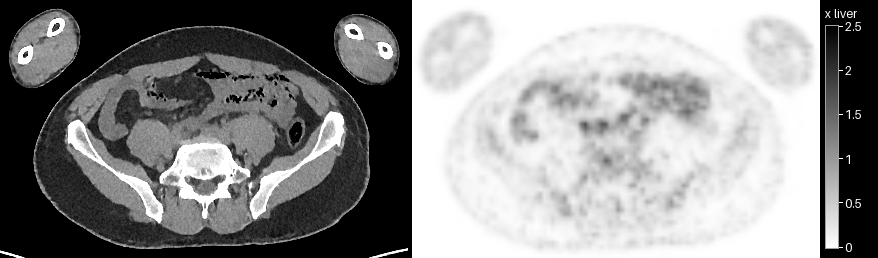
PET/CT with FDG, axial view; left: CT; right: PET, darker meaning more uptake.
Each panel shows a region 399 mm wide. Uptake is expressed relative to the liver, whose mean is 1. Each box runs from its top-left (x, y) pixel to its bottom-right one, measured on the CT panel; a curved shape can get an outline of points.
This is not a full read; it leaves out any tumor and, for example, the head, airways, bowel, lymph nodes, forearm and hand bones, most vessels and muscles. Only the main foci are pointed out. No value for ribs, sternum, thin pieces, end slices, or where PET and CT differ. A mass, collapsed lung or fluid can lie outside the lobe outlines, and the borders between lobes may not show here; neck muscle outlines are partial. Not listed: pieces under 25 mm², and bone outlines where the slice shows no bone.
Pelvic level.
The left iliac artery is at (223, 121) to (231, 129). Right iliac artery at (172, 121) to (187, 131). The left iliac vein is at (201, 124) to (230, 142). Right iliac vein: (172, 132) to (183, 145). The left deep back muscles are at (212, 198) to (247, 231), mean uptake 0.3 times the liver's. Right deep back muscles (164, 195) to (200, 231): mean uptake 0.3 times the liver's. The right gluteus maximus is at (131, 215) to (142, 220). Left gluteus medius outline (332, 147) (337, 147) (336, 159) (330, 171) (316, 185) (287, 202) (271, 205) (271, 195) (281, 183): mean uptake 0.2 times the liver's. Right gluteus medius outline (72, 150) (77, 150) (134, 190) (142, 203) (140, 210) (103, 193) (75, 162): mean uptake 0.2 times the liver's. Left psoas, (231, 115) to (273, 159), mean uptake 0.2 times the liver's. Left iliacus, outline (318, 124) (316, 142) (304, 157) (291, 165) (266, 171) (272, 161) (299, 149), mean uptake 0.2 times the liver's. Right psoas (129, 121) to (173, 163): mean uptake 0.2 times the liver's. Right iliacus outline (94, 140) (99, 141) (114, 157) (139, 166) (143, 170) (143, 176) (128, 173) (107, 162) (95, 146): mean uptake 0.2 times the liver's. Left ilium outline (330, 109) (340, 111) (343, 119) (338, 142) (282, 179) (267, 197) (263, 213) (253, 221) (248, 206) (261, 188) (262, 177) (286, 171) (300, 163) (315, 148) (325, 114): mean uptake 0.5 times the liver's. The right ilium is at outline (76, 117) (82, 120) (89, 142) (99, 156) (126, 176) (148, 183) (152, 196) (163, 208) (160, 222) (147, 216) (144, 203) (134, 188) (84, 155) (67, 138) (67, 126), mean uptake 0.6 times the liver's. Sacrum at (248, 180) to (254, 190). The vertebra is at (161, 142) to (247, 184) and (212, 186) to (229, 199) and (182, 188) to (200, 199) and (202, 199) to (209, 218), mean uptake 0.7 times the liver's.